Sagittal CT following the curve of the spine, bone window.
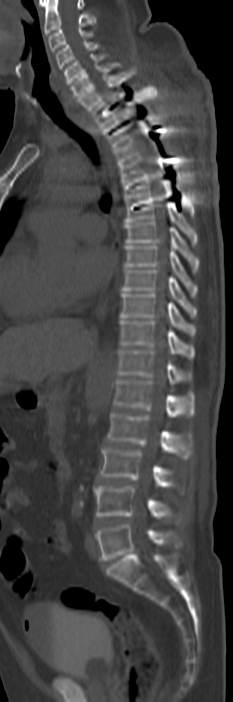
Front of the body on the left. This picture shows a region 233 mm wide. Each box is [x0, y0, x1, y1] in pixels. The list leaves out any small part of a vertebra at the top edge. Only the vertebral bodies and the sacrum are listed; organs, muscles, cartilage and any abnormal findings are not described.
[{"structure": "C2", "location": "[43, 0, 60, 35] (only partly shown)"}, {"structure": "C3", "location": "[49, 33, 64, 48]"}, {"structure": "C4", "location": "[56, 48, 72, 64]"}, {"structure": "C5", "location": "[65, 63, 80, 81]"}, {"structure": "C6", "location": "[72, 75, 89, 94]"}, {"structure": "C7", "location": "[80, 90, 99, 109]"}, {"structure": "T1", "location": "[93, 102, 111, 128]"}, {"structure": "T2", "location": "[102, 111, 129, 144]"}, {"structure": "T3", "location": "[116, 144, 136, 161]"}, {"structure": "T4", "location": "[120, 159, 144, 177]"}, {"structure": "T5", "location": "[124, 177, 148, 197]"}, {"structure": "T6", "location": "[127, 198, 155, 221]"}, {"structure": "T7", "location": "[129, 222, 156, 242]"}, {"structure": "T8", "location": "[127, 246, 156, 266]"}, {"structure": "T9", "location": "[126, 270, 156, 290]"}, {"structure": "T10", "location": "[123, 294, 155, 317]"}, {"structure": "T11", "location": "[121, 321, 153, 344]"}, {"structure": "T12", "location": "[118, 351, 153, 374]"}, {"structure": "L1", "location": "[115, 381, 151, 407]"}, {"structure": "L2", "location": "[108, 414, 147, 443]"}, {"structure": "L3", "location": "[102, 450, 139, 477]"}, {"structure": "L4", "location": "[96, 486, 134, 515]"}, {"structure": "L5", "location": "[97, 525, 133, 557]"}, {"structure": "sacrum and coccyx", "location": "[106, 552, 198, 692]"}]